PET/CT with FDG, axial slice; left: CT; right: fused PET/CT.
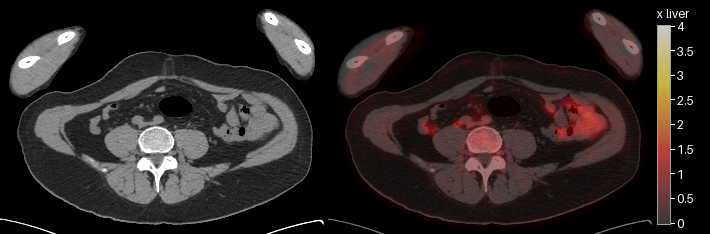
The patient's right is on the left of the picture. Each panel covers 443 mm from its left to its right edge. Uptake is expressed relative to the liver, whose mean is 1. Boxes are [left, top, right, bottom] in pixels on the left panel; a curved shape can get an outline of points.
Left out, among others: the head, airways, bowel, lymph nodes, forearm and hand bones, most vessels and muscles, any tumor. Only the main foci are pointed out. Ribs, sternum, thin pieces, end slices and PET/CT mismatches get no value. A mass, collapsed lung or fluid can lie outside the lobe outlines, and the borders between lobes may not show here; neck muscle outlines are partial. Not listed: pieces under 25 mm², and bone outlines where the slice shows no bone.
Abdominal level.
| Structure | Location | Uptake |
|---|---|---|
| left common iliac artery | [154, 116, 163, 122] | - |
| right common iliac artery | [132, 116, 143, 123] | - |
| left common iliac vein | [148, 121, 156, 124] | - |
| right common iliac vein | [138, 123, 144, 127] | - |
| left deep back muscles | [163, 167, 203, 201] | mean uptake 0.2 times the liver's |
| right deep back muscles | [108, 168, 153, 201] | mean uptake 0.2 times the liver's |
| left psoas | [175, 130, 205, 157] | mean uptake 0.2 times the liver's |
| right psoas | [107, 125, 137, 156] | mean uptake 0.2 times the liver's |
| vertebrae (parts of two levels) | [138, 127, 174, 152] and [168, 157, 176, 163] and [137, 158, 145, 166] and outline 165,159 175,166 166,168 159,176 157,190 156,179 152,171 146,168 141,169 140,167 148,161 155,168 159,168 | mean uptake 0.9 times the liver's |